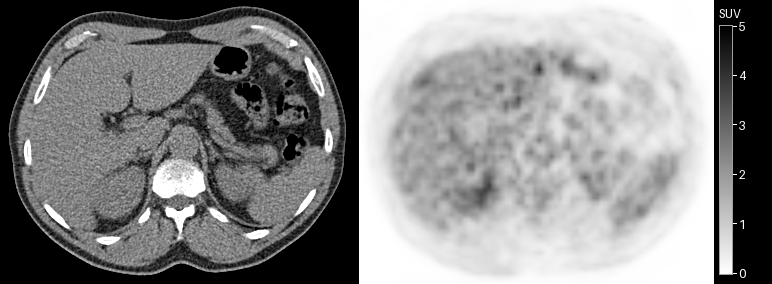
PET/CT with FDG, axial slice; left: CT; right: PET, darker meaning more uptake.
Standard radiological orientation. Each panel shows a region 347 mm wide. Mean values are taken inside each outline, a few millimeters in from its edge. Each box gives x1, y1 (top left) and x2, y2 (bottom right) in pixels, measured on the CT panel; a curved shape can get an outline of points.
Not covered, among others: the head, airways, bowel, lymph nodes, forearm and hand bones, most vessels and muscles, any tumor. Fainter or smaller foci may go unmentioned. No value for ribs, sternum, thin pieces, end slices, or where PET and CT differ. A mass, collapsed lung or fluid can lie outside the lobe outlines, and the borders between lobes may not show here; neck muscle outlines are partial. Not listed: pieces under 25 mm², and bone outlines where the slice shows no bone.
Abdomen.
Left adrenal gland: x1=208 y1=142 x2=221 y2=160. Right adrenal gland at x1=133 y1=150 x2=152 y2=161. Left kidney x1=216 y1=164 x2=244 y2=201: SUVmean 2.1. Right kidney x1=93 y1=165 x2=144 y2=218: SUVmean 2.6. Liver x1=33 y1=42 x2=219 y2=229: SUVmean 1.9. The pancreas is at outline 196,94 203,94 223,117 223,124 232,133 233,143 227,143 211,129 207,110 201,104 190,103 191,97 and x1=251 y1=145 x2=276 y2=164, SUVmean 1.7. The spleen is at x1=234 y1=147 x2=321 y2=223, SUVmean 1.8. Stomach x1=210 y1=45 x2=250 y2=80: SUVmean 1.2. The aorta is at x1=170 y1=130 x2=198 y2=156, SUVmean 1.6. Inferior vena cava, x1=137 y1=130 x2=163 y2=149, SUVmean 1.8. The portal and splenic vein is at x1=122 y1=114 x2=146 y2=129 and x1=211 y1=131 x2=255 y2=155. Left deep back muscles, x1=185 y1=216 x2=249 y2=257, SUVmean 0.6. Right deep back muscles, x1=108 y1=218 x2=173 y2=260, SUVmean 0.6. Vertebra: x1=153 y1=171 x2=204 y2=196 and outline 188,207 193,208 193,213 184,219 179,238 177,238 179,237 179,230 174,219 168,217 167,208 181,211. Right ribs at x1=34 y1=75 x2=49 y2=101 and x1=25 y1=139 x2=30 y2=163 and x1=45 y1=204 x2=67 y2=227 and x1=139 y1=210 x2=148 y2=223 and x1=96 y1=238 x2=118 y2=243. The left ribs are at x1=310 y1=73 x2=323 y2=95 and x1=325 y1=128 x2=332 y2=150 and x1=296 y1=190 x2=315 y2=213 and x1=211 y1=210 x2=227 y2=221 and x1=248 y1=230 x2=267 y2=238.